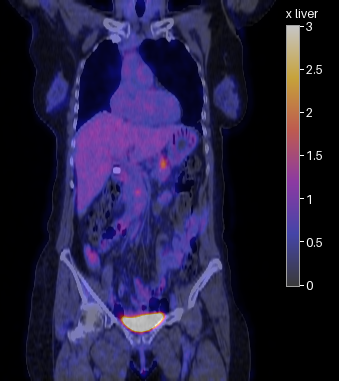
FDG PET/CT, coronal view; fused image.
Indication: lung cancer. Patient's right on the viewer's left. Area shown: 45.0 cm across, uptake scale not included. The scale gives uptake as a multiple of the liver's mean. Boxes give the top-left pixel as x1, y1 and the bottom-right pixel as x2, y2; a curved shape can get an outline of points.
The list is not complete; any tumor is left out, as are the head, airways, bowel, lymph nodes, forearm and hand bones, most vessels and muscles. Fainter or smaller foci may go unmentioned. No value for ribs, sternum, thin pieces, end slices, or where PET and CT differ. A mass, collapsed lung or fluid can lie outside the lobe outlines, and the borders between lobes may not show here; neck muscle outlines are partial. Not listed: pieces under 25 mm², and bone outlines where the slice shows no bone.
The plane lies in the front part of the trunk.
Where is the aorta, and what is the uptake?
At x1=121 y1=53 x2=143 y2=96; mean uptake 0.7 times the liver's.
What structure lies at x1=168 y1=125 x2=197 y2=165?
Stomach, mean uptake 0.7 times the liver's.
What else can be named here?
Urinary bladder: x1=123 y1=315 x2=160 y2=330; peak over 3 x liver, where the scale ends
Left thyroid lobe: x1=139 y1=3 x2=150 y2=24
Right pubic bone: outline 121,325 123,328 126,328 126,330 129,331 130,334 134,334 135,337 139,337 139,343 136,343 135,346 132,346 130,340 127,339 126,334 122,330
Left iliopsoas: x1=174 y1=281 x2=195 y2=308 and x1=186 y1=319 x2=200 y2=336; mean uptake 0.3 times the liver's
Myocardium: outline 149,91 168,91 169,94 177,97 180,103 180,118 178,121 173,121 172,124 162,124 161,121 152,121 146,115 141,103 145,103 150,111 153,112 153,115 158,116 159,119 174,119 177,115 177,106 171,96 166,96 165,93 151,96
Right iliac artery: x1=110 y1=287 x2=112 y2=293
Right ventricle: x1=130 y1=103 x2=155 y2=124; mean uptake 0.8 times the liver's
Left external iliac or femoral artery: x1=171 y1=294 x2=173 y2=299
Left gluteus minimus: x1=202 y1=275 x2=214 y2=311
Left ribs: x1=166 y1=34 x2=173 y2=43 and x1=185 y1=44 x2=188 y2=52 and x1=198 y1=62 x2=200 y2=71 and x1=201 y1=78 x2=204 y2=86 and x1=203 y1=97 x2=206 y2=102 and x1=201 y1=112 x2=205 y2=118 and x1=203 y1=125 x2=205 y2=136 and x1=205 y1=144 x2=208 y2=152 and x1=206 y1=166 x2=208 y2=174
Right ribs: x1=108 y1=34 x2=118 y2=43 and x1=94 y1=44 x2=96 y2=49 and x1=81 y1=59 x2=84 y2=68 and x1=76 y1=78 x2=79 y2=83 and x1=75 y1=91 x2=77 y2=99 and x1=75 y1=103 x2=77 y2=111 and x1=73 y1=119 x2=76 y2=127 and x1=72 y1=141 x2=74 y2=146 and x1=70 y1=156 x2=72 y2=165 and x1=70 y1=181 x2=72 y2=186
Right upper lobe: x1=80 y1=41 x2=120 y2=93; mean uptake 0.3 times the liver's
Left acetabulum and pubic bone: outline 175,309 181,309 178,321 162,324 148,346 143,343 142,337 144,334 148,334 160,319 164,319 165,315 168,315 169,312 174,312
Right gluteus medius: x1=53 y1=262 x2=68 y2=327; mean uptake 0.3 times the liver's
Pancreas: x1=124 y1=166 x2=141 y2=196 and x1=151 y1=162 x2=169 y2=180; mean uptake 0.8 times the liver's
Left upper lobe: x1=140 y1=41 x2=202 y2=118; mean uptake 0.2 times the liver's
Portal and splenic vein: x1=119 y1=156 x2=126 y2=161
Right common iliac artery: x1=131 y1=225 x2=138 y2=236
Right iliopsoas: x1=82 y1=265 x2=111 y2=302 and x1=83 y1=337 x2=90 y2=349; mean uptake 0.3 times the liver's
Right external iliac vein: x1=108 y1=294 x2=112 y2=305
Left external iliac or femoral vein: x1=170 y1=300 x2=174 y2=308
Left clavicle: x1=151 y1=19 x2=172 y2=33
Right femur: x1=68 y1=309 x2=102 y2=339; mean uptake 0.2 times the liver's
Right ilium and acetabulum: outline 63,250 69,250 74,268 77,269 85,283 93,290 95,296 98,297 105,308 111,312 118,324 111,324 110,327 105,327 104,319 101,318 100,314 97,314 96,311 83,311 80,308 82,300 78,284 69,265 65,264 60,258; mean uptake 0.5 times the liver's
Right middle lobe: x1=78 y1=87 x2=115 y2=121; mean uptake 0.3 times the liver's
Right atrium: x1=110 y1=84 x2=136 y2=118; mean uptake 0.8 times the liver's
Left gluteus medius: x1=213 y1=281 x2=222 y2=305
Left ilium: outline 211,259 219,259 221,268 209,275 208,280 205,281 201,289 197,290 193,305 189,305 191,290 205,274; mean uptake 0.4 times the liver's
Left ventricle: x1=141 y1=94 x2=176 y2=118; mean uptake 0.7 times the liver's
Left lower lobe: x1=181 y1=116 x2=201 y2=130
Right gluteus minimus: x1=68 y1=272 x2=78 y2=318; mean uptake 0.3 times the liver's
Right clavicle: x1=104 y1=19 x2=129 y2=36
Pulmonary artery: x1=138 y1=66 x2=152 y2=83; mean uptake 0.8 times the liver's
Liver: x1=75 y1=112 x2=178 y2=218; mean uptake on this slice 1.0 times the whole liver's mean
Right lower lobe: x1=77 y1=119 x2=82 y2=127
Right thyroid lobe: x1=128 y1=3 x2=137 y2=21